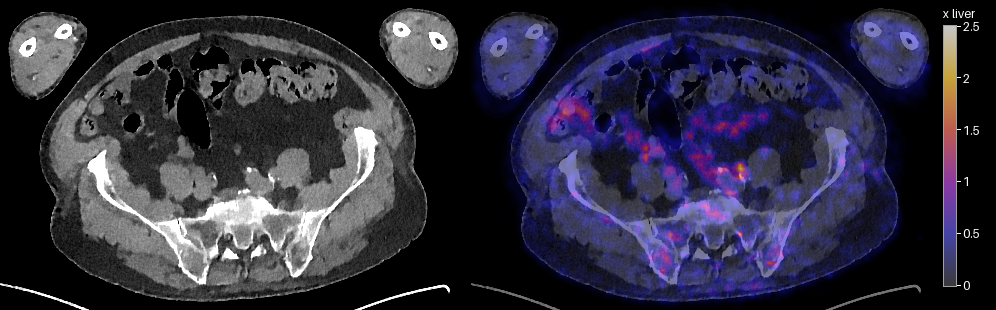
PET/CT with FDG, axial view; CT on the left, PET fused with CT on the right.
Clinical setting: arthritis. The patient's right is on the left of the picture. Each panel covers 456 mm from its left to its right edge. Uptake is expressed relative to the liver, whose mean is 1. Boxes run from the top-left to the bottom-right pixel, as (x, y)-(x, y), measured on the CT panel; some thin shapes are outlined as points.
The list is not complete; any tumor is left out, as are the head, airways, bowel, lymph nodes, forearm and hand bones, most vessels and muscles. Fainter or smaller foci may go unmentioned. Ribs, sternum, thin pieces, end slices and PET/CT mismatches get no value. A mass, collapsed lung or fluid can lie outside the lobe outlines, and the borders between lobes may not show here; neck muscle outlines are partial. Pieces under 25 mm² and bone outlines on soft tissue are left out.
The slice passes through the pelvis.
Left iliac artery: (267, 168)-(277, 181). Right iliac artery: (194, 166)-(203, 182). Left iliac vein, (246, 173)-(274, 193), mean uptake 0.4 times the liver's. The right iliac vein is at (195, 180)-(209, 199). The left deep back muscles are at (252, 256)-(283, 281), mean uptake 0.2 times the liver's. Right deep back muscles, (209, 260)-(240, 284), mean uptake 0.3 times the liver's. Left gluteus maximus, (312, 237)-(363, 270), mean uptake 0.2 times the liver's. Right gluteus maximus (121, 254)-(183, 286): mean uptake 0.2 times the liver's. The left gluteus medius is at outline (383, 156) (390, 162) (390, 204) (339, 241) (326, 247) (318, 246) (327, 220) (372, 181), mean uptake 0.2 times the liver's. Right gluteus medius (81, 193)-(173, 259): mean uptake 0.2 times the liver's. Left iliacus outline (343, 133) (350, 134) (356, 143) (359, 154) (357, 175) (333, 198) (309, 205) (304, 201) (304, 193) (343, 164): mean uptake 0.2 times the liver's. Left psoas, (275, 150)-(310, 185), mean uptake 0.1 times the liver's. The right iliopsoas is at (110, 163)-(193, 219), mean uptake 0.1 times the liver's. Left ilium, outline (358, 126) (373, 131) (376, 137) (373, 170) (323, 217) (311, 247) (310, 261) (299, 275) (292, 276) (287, 267) (286, 250) (303, 227) (307, 211) (322, 210) (333, 203) (358, 175) (360, 154) (355, 138), mean uptake 0.5 times the liver's. Right ilium outline (101, 151) (105, 151) (109, 181) (124, 202) (157, 222) (177, 220) (180, 233) (193, 243) (201, 256) (206, 257) (205, 282) (200, 284) (183, 272) (178, 266) (180, 262) (174, 248) (162, 233) (100, 195) (87, 163): mean uptake 0.5 times the liver's. Sacrum, (178, 190)-(305, 258) and (223, 248)-(237, 258) and (250, 245)-(265, 256), mean uptake 0.4 times the liver's.